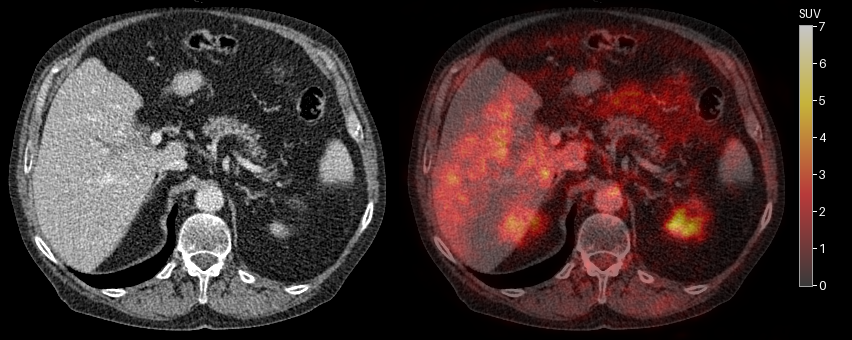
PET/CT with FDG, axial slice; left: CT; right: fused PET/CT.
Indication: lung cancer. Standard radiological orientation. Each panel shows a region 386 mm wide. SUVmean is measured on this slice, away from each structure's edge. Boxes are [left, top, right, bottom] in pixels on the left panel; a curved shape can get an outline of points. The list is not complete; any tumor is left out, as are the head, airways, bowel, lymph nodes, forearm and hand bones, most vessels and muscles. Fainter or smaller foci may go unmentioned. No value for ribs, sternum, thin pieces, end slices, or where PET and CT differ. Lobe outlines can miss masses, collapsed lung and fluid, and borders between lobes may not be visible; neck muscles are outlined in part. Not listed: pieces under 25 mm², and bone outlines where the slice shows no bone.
Lower chest and upper abdomen.
[{"structure": "left adrenal gland", "location": "[238, 185, 264, 202]"}, {"structure": "right adrenal gland", "location": "[148, 174, 165, 197]"}, {"structure": "left kidney", "location": "[271, 222, 288, 237]"}, {"structure": "liver", "location": "[32, 58, 185, 271]", "uptake": "SUVmean about 1.6"}, {"structure": "right lower lobe", "location": "outline 174,209 173,247 150,278 130,285 97,287 75,273 116,274 153,259 168,244 169,215", "uptake": "SUVmean about 0.1"}, {"structure": "pancreas", "location": "[201, 115, 264, 156]", "uptake": "SUVmean about 1.1"}, {"structure": "spleen", "location": "[320, 140, 353, 181]"}, {"structure": "stomach", "location": "[165, 71, 202, 96]", "uptake": "SUVmean about 0.7"}, {"structure": "aorta", "location": "[195, 186, 224, 211]", "uptake": "SUVmean about 2.1"}, {"structure": "inferior vena cava", "location": "[157, 158, 187, 173]"}, {"structure": "portal and splenic vein", "location": "[234, 151, 262, 173] and [149, 131, 160, 144]"}, {"structure": "left deep back muscles", "location": "[211, 277, 284, 314]", "uptake": "SUVmean about 1.0"}, {"structure": "right deep back muscles", "location": "[125, 280, 196, 314]", "uptake": "SUVmean about 0.7"}, {"structure": "vertebra", "location": "[177, 214, 230, 302]", "uptake": "SUVmean about 0.6"}, {"structure": "right ribs", "location": "[24, 148, 31, 171] and [35, 235, 54, 261] and [155, 261, 175, 278] and [101, 289, 124, 296]"}, {"structure": "left ribs", "location": "[352, 125, 362, 136] and [363, 202, 373, 228] and [238, 270, 254, 282] and [286, 285, 308, 293]"}]
Increased uptake in or close to the left kidney lies at [269, 212, 297, 234]; peak SUV 5.5 in this picture.